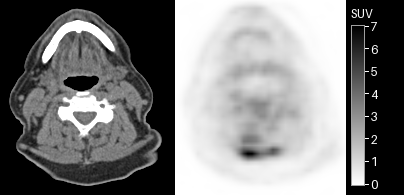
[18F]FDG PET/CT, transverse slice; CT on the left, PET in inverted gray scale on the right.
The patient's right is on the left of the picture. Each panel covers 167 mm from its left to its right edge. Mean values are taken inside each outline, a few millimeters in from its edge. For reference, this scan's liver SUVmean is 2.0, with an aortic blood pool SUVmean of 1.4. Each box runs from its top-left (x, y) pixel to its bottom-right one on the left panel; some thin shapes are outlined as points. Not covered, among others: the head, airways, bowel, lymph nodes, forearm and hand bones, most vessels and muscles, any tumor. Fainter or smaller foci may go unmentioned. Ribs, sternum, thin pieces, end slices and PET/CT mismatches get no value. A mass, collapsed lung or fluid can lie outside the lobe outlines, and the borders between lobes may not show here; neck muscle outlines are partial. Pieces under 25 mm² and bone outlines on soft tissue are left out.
Level of the middle cervical spine.
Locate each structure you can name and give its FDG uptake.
[{"structure": "cervical vertebrae (parts of two levels)", "location": "(77, 92) to (87, 94) and (59, 97) to (113, 136)"}]
There is a focus of increased uptake at the level of the middle of the neck, near the midline, behind the spine (peak above SUV 7, the top of the scale), at (62, 131) to (106, 159).